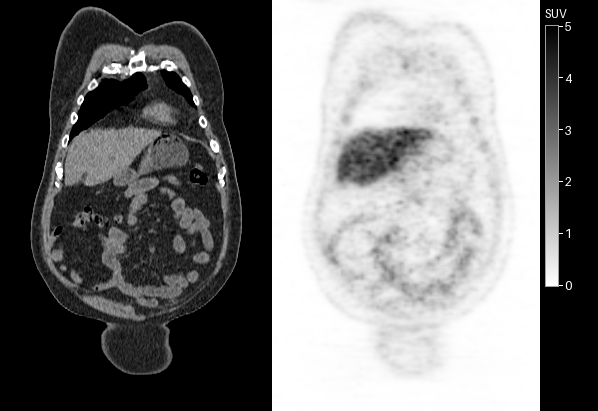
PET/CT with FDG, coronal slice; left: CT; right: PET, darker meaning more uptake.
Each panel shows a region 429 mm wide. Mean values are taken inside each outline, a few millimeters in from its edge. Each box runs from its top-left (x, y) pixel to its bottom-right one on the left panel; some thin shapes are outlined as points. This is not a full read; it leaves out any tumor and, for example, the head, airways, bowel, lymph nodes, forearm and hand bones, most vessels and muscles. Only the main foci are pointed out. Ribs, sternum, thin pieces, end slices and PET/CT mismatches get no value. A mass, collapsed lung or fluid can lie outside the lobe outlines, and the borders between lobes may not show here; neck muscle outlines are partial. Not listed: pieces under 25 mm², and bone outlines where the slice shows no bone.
The plane lies in the front part of the trunk.
Structures:
- Liver: (64, 129) to (160, 185); mean SUV 3.3
- Middle lobe of the right lung: outline (114, 92) (135, 93) (127, 99) (125, 104) (111, 106) (102, 117) (90, 123) (88, 127) (82, 128) (70, 138) (71, 129) (78, 119) (78, 113) (85, 96) (87, 94) (113, 94); mean SUV 0.3, well below the liver
- Upper lobe of the left lung: outline (162, 71) (177, 75) (180, 82) (189, 90) (194, 106) (180, 93) (168, 87)
- Upper lobe of the right lung: (89, 73) to (145, 93); mean SUV 0.4, well below the liver
- Stomach with its contents: (113, 135) to (188, 185); mean SUV 1.1, well below the liver
- Right ventricle: (144, 99) to (176, 123); mean SUV 1.0, well below the liver
- Sternum: (128, 53) to (146, 74)
- Right ribs: (103, 66) to (109, 72) and (87, 79) to (96, 89) and (77, 96) to (82, 104) and (71, 113) to (76, 123) and (62, 135) to (68, 145) and (56, 161) to (61, 175)
- Left ribs: (162, 62) to (176, 70) and (183, 77) to (189, 85) and (193, 96) to (197, 104) and (200, 116) to (205, 127) and (210, 141) to (217, 151)